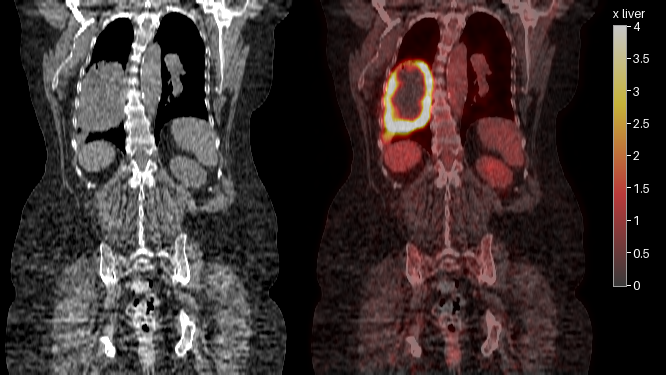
18F-FDG PET/CT, coronal view; CT on the left, PET fused with CT on the right.
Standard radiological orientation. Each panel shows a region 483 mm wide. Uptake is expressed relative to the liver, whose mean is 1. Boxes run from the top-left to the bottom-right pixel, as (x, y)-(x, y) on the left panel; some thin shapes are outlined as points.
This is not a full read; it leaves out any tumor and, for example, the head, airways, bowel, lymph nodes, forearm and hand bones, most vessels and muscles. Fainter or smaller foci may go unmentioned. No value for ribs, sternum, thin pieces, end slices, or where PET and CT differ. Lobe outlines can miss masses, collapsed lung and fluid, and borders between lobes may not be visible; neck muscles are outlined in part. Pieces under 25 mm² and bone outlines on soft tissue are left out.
The plane lies in the back part of the trunk.
| Structure | Location | Uptake |
|---|---|---|
| left kidney | (171, 156)-(205, 186) | mean uptake 1.0 times the liver's |
| liver | (78, 141)-(114, 171) | here 1.1 times the whole liver's mean |
| left lower lobe | outline (161, 50) (164, 53) (163, 61) (165, 62) (166, 71) (170, 75) (166, 83) (169, 84) (171, 81) (173, 99) (179, 97) (182, 93) (182, 81) (188, 87) (198, 87) (199, 91) (204, 91) (203, 99) (206, 118) (199, 118) (198, 115) (177, 115) (176, 118) (169, 118) (168, 121) (163, 122) (158, 131) (157, 143) (155, 143) (155, 119) (157, 118) (158, 103) (162, 93) | mean uptake 0.4 times the liver's |
| right lower lobe | outline (120, 125) (123, 125) (124, 131) (124, 152) (115, 143) (111, 143) (110, 140) (91, 140) (90, 143) (85, 143) (88, 137) (102, 137) (107, 131) (114, 131) and (122, 56)-(127, 65) | - |
| left upper lobe | (155, 12)-(204, 90) | mean uptake 0.3 times the liver's |
| right upper lobe | (92, 19)-(132, 61) | mean uptake 0.3 times the liver's |
| spleen | (172, 119)-(217, 168) | mean uptake 0.8 times the liver's |
| aorta | (141, 44)-(161, 111) | mean uptake 0.8 times the liver's |
| pulmonary artery | (167, 56)-(178, 71) | - |
| left deep back muscles | (145, 184)-(181, 243) and (152, 0)-(166, 8) | mean uptake 0.3 times the liver's |
| right deep back muscles | (100, 184)-(137, 252) and (128, 0)-(142, 15) | mean uptake 0.3 times the liver's |
| left gluteus maximus | (210, 262)-(247, 374) | mean uptake 0.2 times the liver's |
| right gluteus maximus | (54, 256)-(99, 374) | mean uptake 0.3 times the liver's |
| left gluteus medius | (186, 237)-(204, 274) | mean uptake 0.2 times the liver's |
| right gluteus medius | (91, 253)-(97, 268) | - |
| left ilium | (174, 234)-(189, 283) | mean uptake 0.6 times the liver's |
| left hip bone | (175, 309)-(195, 355) | mean uptake 0.4 times the liver's |
| right ilium | (100, 244)-(114, 283) | mean uptake 0.7 times the liver's |
| right ischium | (100, 334)-(115, 358) | - |
| sacrum | (158, 250)-(176, 280) and (113, 256)-(130, 283) and (133, 259)-(153, 268) and (130, 247)-(153, 258) | mean uptake 0.5 times the liver's |
| left clavicle | (196, 0)-(204, 2) | - |
| left humerus | (221, 0)-(247, 18) | mean uptake 0.3 times the liver's |
| left scapula | outline (205, 0) (221, 3) (226, 15) (231, 16) (228, 27) (224, 27) (222, 31) (223, 77) (220, 93) (216, 90) (216, 87) (220, 86) (219, 81) (221, 80) (219, 31) (213, 16) (207, 15) (207, 12) (204, 11) (202, 3) | mean uptake 0.5 times the liver's |
| right scapula | outline (67, 0) (77, 0) (77, 11) (80, 12) (80, 15) (83, 16) (86, 22) (89, 19) (94, 19) (94, 21) (92, 24) (88, 24) (82, 33) (78, 34) (71, 58) (66, 62) (66, 65) (59, 69) (56, 86) (53, 86) (56, 72) (62, 62) (70, 55) (76, 34) (81, 27) (80, 22) (76, 21) (73, 12) (67, 5) | - |
| vertebrae (parts of 15 levels) | (145, 3)-(149, 8) and (139, 6)-(168, 18) and (132, 16)-(156, 36) and (133, 34)-(149, 49) and (133, 47)-(141, 55) and (129, 87)-(136, 93) and (125, 97)-(140, 108) and (128, 109)-(146, 124) and (128, 125)-(149, 140) and (128, 141)-(153, 155) and (122, 159)-(156, 186) and (150, 175)-(154, 186) and (128, 178)-(132, 186) and (139, 184)-(143, 199) and (139, 206)-(143, 218) and (139, 219)-(143, 236) and (139, 237)-(143, 246) | mean uptake 0.8 times the liver's |
| right ribs | outline (119, 12) (130, 12) (130, 18) (114, 18) (113, 21) (109, 21) (108, 24) (105, 24) (103, 27) (106, 19) (111, 19) (112, 16) (118, 16) and (91, 37)-(94, 46) and (86, 56)-(89, 61) and (80, 69)-(83, 77) and (77, 81)-(80, 93) and (75, 97)-(77, 108) and (73, 119)-(75, 127) and (72, 141)-(74, 149) and (76, 166)-(80, 174) and (88, 181)-(93, 186) | - |
| left ribs | outline (171, 6) (175, 6) (176, 9) (184, 9) (185, 12) (190, 12) (190, 15) (193, 16) (195, 24) (191, 18) (188, 18) (187, 15) (183, 15) (182, 11) (169, 11) and (200, 31)-(204, 40) and (206, 47)-(209, 55) and (205, 72)-(209, 80) and (205, 84)-(209, 93) and (205, 100)-(209, 108) and (210, 116)-(213, 124) and (216, 137)-(219, 146) and (218, 169)-(221, 177) and (209, 187)-(212, 190) | - |
An area of increased uptake lies in the chest, right of the midline, next to the right lower lobe and the right upper lobe, covering (77, 59)-(128, 140); peak above 4 times the liver's mean, the top of the scale.